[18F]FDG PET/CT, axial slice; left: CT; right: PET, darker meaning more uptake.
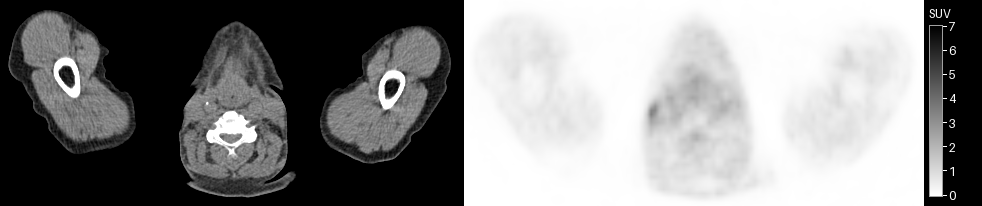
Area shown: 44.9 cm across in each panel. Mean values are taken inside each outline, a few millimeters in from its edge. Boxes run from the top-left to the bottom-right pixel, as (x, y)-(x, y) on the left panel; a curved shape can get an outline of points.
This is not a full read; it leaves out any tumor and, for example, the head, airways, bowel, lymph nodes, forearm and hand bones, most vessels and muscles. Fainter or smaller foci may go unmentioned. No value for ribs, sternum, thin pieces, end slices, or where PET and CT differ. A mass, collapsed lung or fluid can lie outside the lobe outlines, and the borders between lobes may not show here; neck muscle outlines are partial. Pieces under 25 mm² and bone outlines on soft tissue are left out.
Middle of the neck.
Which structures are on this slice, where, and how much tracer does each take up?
Left humerus (379, 69)-(404, 109): SUVmean 0.4. Right humerus, (54, 56)-(79, 97), SUVmean 0.3. Cervical vertebrae (parts of two levels): (224, 112)-(237, 118) and (207, 116)-(255, 155).